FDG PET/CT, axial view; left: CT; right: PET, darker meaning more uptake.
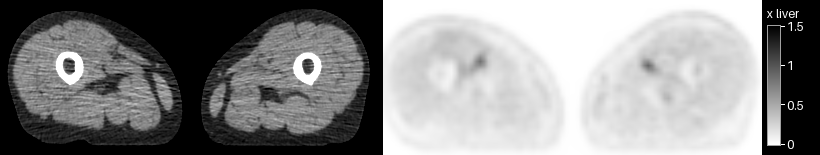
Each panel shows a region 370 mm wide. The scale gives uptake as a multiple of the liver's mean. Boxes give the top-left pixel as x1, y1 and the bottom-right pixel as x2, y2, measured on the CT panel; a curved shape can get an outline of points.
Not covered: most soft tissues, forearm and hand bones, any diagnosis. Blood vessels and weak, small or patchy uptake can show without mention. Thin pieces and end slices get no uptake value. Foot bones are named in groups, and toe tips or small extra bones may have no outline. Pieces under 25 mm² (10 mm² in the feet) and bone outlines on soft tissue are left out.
Thigh level.
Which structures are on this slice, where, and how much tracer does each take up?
| Structure | Location | Uptake |
|---|---|---|
| left femur | x1=293 y1=52 x2=320 y2=85 | mean uptake 0.2 times the liver's |
| right femur | x1=56 y1=51 x2=83 y2=84 | mean uptake 0.2 times the liver's |